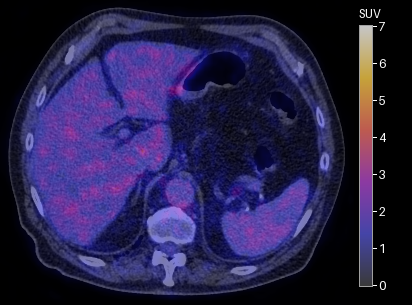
18F-FDG PET/CT, transverse slice; PET fused with CT.
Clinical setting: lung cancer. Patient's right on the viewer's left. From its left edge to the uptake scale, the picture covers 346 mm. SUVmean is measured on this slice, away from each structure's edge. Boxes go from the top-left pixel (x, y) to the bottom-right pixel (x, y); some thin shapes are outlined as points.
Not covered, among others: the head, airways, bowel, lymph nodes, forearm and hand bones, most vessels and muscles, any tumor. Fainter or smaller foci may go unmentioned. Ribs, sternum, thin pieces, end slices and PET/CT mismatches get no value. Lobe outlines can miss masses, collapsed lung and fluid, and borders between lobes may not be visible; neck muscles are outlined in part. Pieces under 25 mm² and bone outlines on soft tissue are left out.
The slice passes through the abdomen.
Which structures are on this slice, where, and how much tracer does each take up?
Outlined structures:
- Right adrenal: (132, 179) to (141, 204)
- Liver: (31, 42) to (198, 244); mean SUV 1.9
- Spleen: (222, 179) to (309, 256); mean SUV 1.9
- Stomach with its contents: (176, 49) to (247, 99); mean SUV 0.6
- Aorta: (165, 179) to (194, 205); mean SUV 1.7
- IVC: (135, 156) to (152, 173)
- Portal or splenic vein: (101, 128) to (129, 147) and (244, 177) to (260, 190)
- Left paraspinal muscles: (175, 263) to (227, 284); mean SUV 0.7
- Right paraspinal muscles: (108, 260) to (161, 279); mean SUV 0.9
- Vertebrae (parts of two levels): (148, 208) to (189, 224) and (153, 249) to (166, 264) and (175, 253) to (186, 262) and (155, 257) to (183, 285)
- Right ribs: (36, 85) to (46, 105) and (25, 132) to (32, 148) and (31, 186) to (43, 215) and (78, 256) to (104, 265)
- Left ribs: (316, 106) to (323, 125) and (321, 152) to (328, 168) and (295, 208) to (311, 235) and (232, 266) to (257, 273)